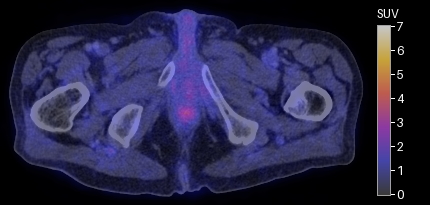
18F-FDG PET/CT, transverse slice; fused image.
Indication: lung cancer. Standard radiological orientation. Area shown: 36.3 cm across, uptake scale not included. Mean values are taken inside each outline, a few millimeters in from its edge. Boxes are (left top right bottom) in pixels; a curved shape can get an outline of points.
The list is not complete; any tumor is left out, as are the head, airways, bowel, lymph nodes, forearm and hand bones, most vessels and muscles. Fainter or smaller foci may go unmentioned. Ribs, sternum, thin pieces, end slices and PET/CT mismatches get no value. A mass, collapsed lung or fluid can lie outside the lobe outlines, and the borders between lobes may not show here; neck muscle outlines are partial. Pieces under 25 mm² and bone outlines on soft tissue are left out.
Pelvis.
Anatomy and uptake:
- Left gluteus maximus: outline 329,128 337,130 341,137 333,152 303,156 225,177 215,177 208,170 212,162 229,154 297,141; SUVmean 0.7
- Right gluteus maximus: (28 134 164 178); SUVmean 0.8
- Left iliopsoas: (285 67 302 84); SUVmean 0.9
- Right iliopsoas: (58 51 87 76); SUVmean 0.8
- Left inferior pubic (ischiopubic) ramus and ischium: outline 201,65 207,65 225,103 241,117 256,122 256,132 250,143 229,140 225,119 215,107 201,76; SUVmean 0.6
- Right ischium: (109 104 142 147); SUVmean 0.7
- Right inferior pubic (ischiopubic) ramus: (157 62 174 87)
- Left femur: (285 81 331 121); SUVmean 0.5
- Right femur: (31 82 89 131); SUVmean 0.4